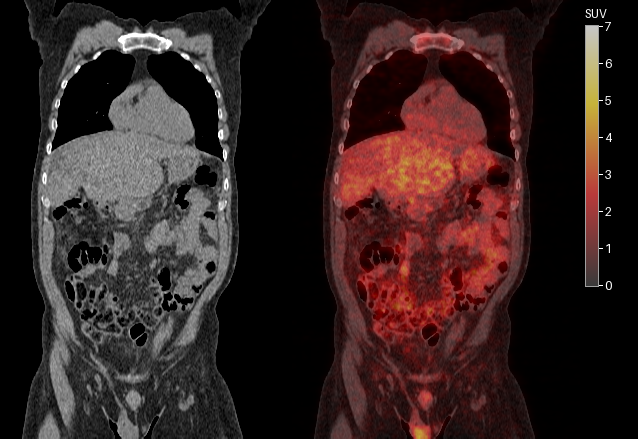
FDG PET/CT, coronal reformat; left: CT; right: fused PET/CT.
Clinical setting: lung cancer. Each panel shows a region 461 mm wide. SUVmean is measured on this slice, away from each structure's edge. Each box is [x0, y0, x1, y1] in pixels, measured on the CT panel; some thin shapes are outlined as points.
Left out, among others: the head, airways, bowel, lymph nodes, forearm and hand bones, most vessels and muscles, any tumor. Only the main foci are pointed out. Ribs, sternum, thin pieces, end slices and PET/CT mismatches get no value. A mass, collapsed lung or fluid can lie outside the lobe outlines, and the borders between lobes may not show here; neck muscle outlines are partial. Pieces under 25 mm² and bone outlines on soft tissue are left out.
The plane lies in the front part of the trunk.
Outlined structures:
- Liver: [48, 133, 181, 207]; SUVmean about 2.5
- Left lower lobe: [212, 152, 222, 158]
- Right middle lobe: [52, 94, 114, 147]; SUVmean about 0.5
- Left upper lobe: [147, 53, 221, 151]; SUVmean about 0.4
- Right upper lobe: [60, 51, 133, 102]; SUVmean about 0.5
- Pancreas: [114, 197, 150, 218]; SUVmean about 2.0
- Stomach: [168, 148, 200, 181]; SUVmean about 2.4
- Myocardium: outline 170,101 180,103 190,114 195,126 195,134 191,140 171,142 160,138 154,132 153,124 151,123 154,113 161,105; SUVmean about 1.5
- Right atrium: [109, 88, 132, 128]; SUVmean about 1.7
- Left ventricle: [162, 109, 190, 138]; SUVmean about 1.5
- Right ventricle: [126, 86, 169, 136]; SUVmean about 1.6
- Right iliopsoas: [62, 351, 66, 359]
- Sternum: [121, 32, 162, 50]
- Right ribs: [93, 53, 99, 59] and [74, 66, 79, 72] and [62, 81, 66, 89] and [55, 99, 59, 108] and [52, 120, 56, 128] and [46, 143, 50, 153] and [43, 173, 45, 183] and [41, 195, 47, 203]
- Left ribs: [181, 54, 188, 59] and [206, 77, 210, 82] and [215, 90, 219, 97] and [217, 109, 221, 117] and [217, 129, 222, 140] and [222, 148, 226, 158] and [224, 178, 227, 188] and [223, 201, 226, 205]
There is a focus of increased uptake in the region below the hip bones, near the midline (peak SUV 4.7 in this picture), at [124, 430, 129, 438].